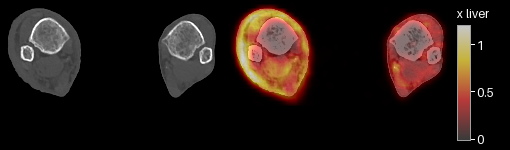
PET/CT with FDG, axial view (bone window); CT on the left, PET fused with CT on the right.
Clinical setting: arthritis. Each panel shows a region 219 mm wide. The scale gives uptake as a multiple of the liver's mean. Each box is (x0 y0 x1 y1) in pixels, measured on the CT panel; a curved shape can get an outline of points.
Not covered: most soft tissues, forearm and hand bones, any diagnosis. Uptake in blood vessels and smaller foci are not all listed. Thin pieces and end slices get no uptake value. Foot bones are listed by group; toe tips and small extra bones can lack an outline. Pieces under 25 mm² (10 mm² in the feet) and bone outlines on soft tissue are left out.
Lower legs.
On this slice:
Left fibula: (199 45 213 64)
Right fibula: (19 44 33 61)
Left tibia: (163 21 204 61); mean uptake 0.1 times the liver's
Right tibia: (28 18 69 55); mean uptake 0.1 times the liver's
An area of increased uptake lies in the right lower leg, next to the right tibia, covering (9 11 60 86); peak above 1.2 times the liver's mean, the top of the scale. There is a focus of increased uptake in the right lower leg, next to the right tibia (peak uptake 0.9 times the liver's mean), at (63 23 71 30). Blood vessels and other physiologic uptake can look like this, as can disease.